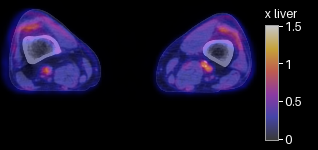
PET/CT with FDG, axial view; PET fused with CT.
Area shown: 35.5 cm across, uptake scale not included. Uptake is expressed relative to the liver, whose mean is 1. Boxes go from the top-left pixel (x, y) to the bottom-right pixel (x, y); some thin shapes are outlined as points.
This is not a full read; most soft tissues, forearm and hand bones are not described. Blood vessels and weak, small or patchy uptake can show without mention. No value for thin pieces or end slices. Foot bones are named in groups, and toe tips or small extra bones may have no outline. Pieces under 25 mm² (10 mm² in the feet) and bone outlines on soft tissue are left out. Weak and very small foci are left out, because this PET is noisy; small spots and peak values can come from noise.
Thighs.
| Structure | Location | Uptake |
|---|---|---|
| left femur | (203, 40) to (233, 66) | mean uptake 0.1 times the liver's |
| right femur | (22, 35) to (60, 63) | mean uptake 0.2 times the liver's |